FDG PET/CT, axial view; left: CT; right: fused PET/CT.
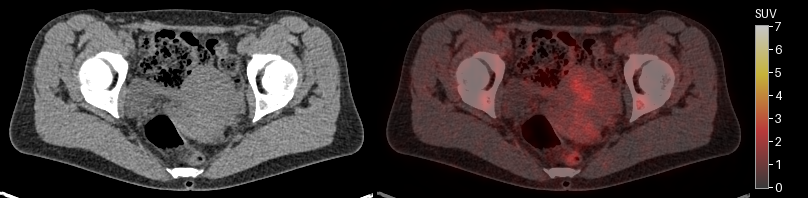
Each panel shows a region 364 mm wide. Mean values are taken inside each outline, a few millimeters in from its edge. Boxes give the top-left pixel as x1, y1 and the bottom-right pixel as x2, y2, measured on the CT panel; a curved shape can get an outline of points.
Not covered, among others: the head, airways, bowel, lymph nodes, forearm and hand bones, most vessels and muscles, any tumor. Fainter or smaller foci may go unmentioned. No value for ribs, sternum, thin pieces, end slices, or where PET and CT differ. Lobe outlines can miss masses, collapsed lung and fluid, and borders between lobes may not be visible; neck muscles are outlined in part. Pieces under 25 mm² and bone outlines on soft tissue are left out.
Pelvic level.
On this slice:
- Left external iliac or femoral artery: x1=247 y1=33 x2=255 y2=42
- Right external iliac or femoral artery: x1=118 y1=30 x2=126 y2=37
- Left external iliac or femoral vein: x1=236 y1=38 x2=248 y2=54
- Right external iliac or femoral vein: x1=126 y1=36 x2=134 y2=49
- Left gluteus maximus: x1=210 y1=104 x2=335 y2=175; SUVmean 0.4
- Right gluteus maximus: outline 41,104 91,116 108,124 127,141 152,156 162,167 162,177 149,177 91,149 53,142 44,137 36,122; SUVmean 0.4
- Left gluteus medius: x1=301 y1=56 x2=334 y2=112; SUVmean 0.5
- Right gluteus medius: x1=33 y1=49 x2=65 y2=108; SUVmean 0.6
- Left gluteus minimus: x1=295 y1=50 x2=315 y2=103; SUVmean 0.7
- Right gluteus minimus: x1=61 y1=67 x2=80 y2=98
- Left iliopsoas: x1=250 y1=24 x2=291 y2=52; SUVmean 0.6
- Right iliopsoas: x1=86 y1=21 x2=123 y2=51; SUVmean 0.6
- Left hip bone around the acetabulum: x1=247 y1=54 x2=292 y2=122; SUVmean 0.9
- Right hip bone around the acetabulum: x1=82 y1=52 x2=127 y2=117; SUVmean 0.8
- Coccyx or lowest sacrum: x1=170 y1=168 x2=199 y2=177
- Left femur: x1=262 y1=58 x2=297 y2=95; SUVmean 0.5
- Right femur: x1=78 y1=56 x2=111 y2=90; SUVmean 0.4